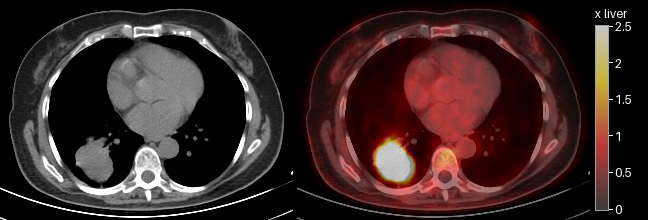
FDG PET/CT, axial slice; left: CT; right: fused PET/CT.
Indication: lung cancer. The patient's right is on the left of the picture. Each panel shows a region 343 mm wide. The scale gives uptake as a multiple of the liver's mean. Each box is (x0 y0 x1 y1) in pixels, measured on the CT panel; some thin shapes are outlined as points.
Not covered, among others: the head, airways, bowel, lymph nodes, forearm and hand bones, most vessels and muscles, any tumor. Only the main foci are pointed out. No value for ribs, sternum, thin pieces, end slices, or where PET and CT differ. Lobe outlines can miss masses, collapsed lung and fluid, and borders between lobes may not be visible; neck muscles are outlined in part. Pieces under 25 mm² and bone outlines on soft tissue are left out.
The slice passes through the chest.
Left lower lobe (165 99 245 186): mean uptake 0.3 times the liver's. Right lower lobe, (52 114 142 186), mean uptake 0.4 times the liver's. Right middle lobe (49 39 131 133): mean uptake 0.3 times the liver's. Left upper lobe outline 173,35 192,39 220,58 240,81 242,100 238,98 224,101 208,109 198,110 206,92 206,76 201,65 183,48 155,40: mean uptake 0.2 times the liver's. The myocardium is at outline 180,59 194,63 200,69 204,82 195,105 184,113 179,109 192,90 190,74 185,70 181,71 168,86 157,82, mean uptake 0.5 times the liver's. Left atrium (127 100 178 134): mean uptake 0.8 times the liver's. Right atrium (105 62 132 109): mean uptake 0.7 times the liver's. Left ventricle: (153 71 192 109). Right ventricle (124 46 179 78): mean uptake 0.6 times the liver's. The aorta is at (159 137 178 159) and (138 84 147 97), mean uptake 0.7 times the liver's. Left deep back muscles at (152 189 177 199). Right deep back muscles at (119 188 143 200). Left scapula at (248 140 260 152). Right scapula at (43 158 62 180). Sternum: (133 26 158 36). Vertebrae (parts of two levels) (123 148 171 192) and (145 190 150 199): mean uptake 1.2 times the liver's. Right ribs: (72 41 88 56) and (49 71 58 87) and (42 98 48 117) and (49 136 60 166) and outline 133,170 133,176 124,187 113,193 90,193 79,186 91,189 111,188 123,182. The left ribs are at (201 41 220 56) and (239 75 247 91) and (246 103 251 120) and (233 136 244 163) and (162 172 204 191).
Focal uptake in the chest, right of the midline, next to the right lower lobe, at (78 138 117 183): peak above 2.5 times the liver's mean, the top of the scale.